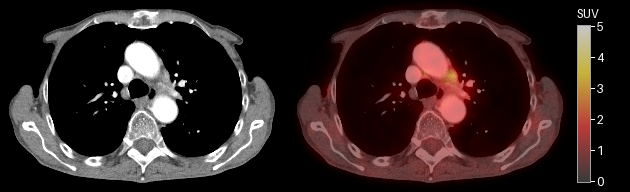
PET/CT with FDG, axial slice; CT on the left, PET fused with CT on the right.
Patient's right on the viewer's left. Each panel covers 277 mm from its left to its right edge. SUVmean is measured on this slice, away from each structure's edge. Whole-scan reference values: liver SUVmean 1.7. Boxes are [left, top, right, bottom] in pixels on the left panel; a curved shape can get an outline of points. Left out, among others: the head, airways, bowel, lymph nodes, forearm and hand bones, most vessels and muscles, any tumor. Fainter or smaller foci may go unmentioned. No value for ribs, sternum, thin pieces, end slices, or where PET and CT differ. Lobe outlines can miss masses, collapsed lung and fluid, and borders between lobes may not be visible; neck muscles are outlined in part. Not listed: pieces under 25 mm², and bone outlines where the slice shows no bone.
Thoracic level.
Left lower lobe [161, 110, 237, 155]: SUVmean 0.4, well below the liver. Right lower lobe at outline 130,113 122,140 113,150 102,155 86,155 75,150 94,141 110,125. The left upper lobe is at [140, 22, 240, 116], SUVmean 0.3, well below the liver. The right upper lobe is at [49, 22, 137, 149], SUVmean 0.3, well below the liver. Aorta, [126, 42, 159, 76] and [152, 96, 177, 123], SUVmean 1.6, similar to the liver. Left deep back muscles, [147, 161, 174, 175], SUVmean 0.8. Right deep back muscles, [112, 159, 139, 175], SUVmean 0.8. Left scapula: [213, 120, 262, 169]. Right scapula at [22, 121, 75, 169]. The sternum is at [128, 11, 158, 28]. Vertebrae (parts of two levels) [127, 111, 159, 143] and [149, 148, 159, 153] and [127, 151, 160, 170]: SUVmean 0.9. Right ribs: [43, 81, 48, 101] and [47, 116, 54, 133] and [123, 139, 128, 149] and [61, 144, 73, 156] and [86, 156, 101, 166]. Left ribs: [238, 71, 245, 86] and [243, 96, 248, 109] and [235, 121, 242, 135] and [157, 137, 174, 157] and [206, 147, 225, 161].